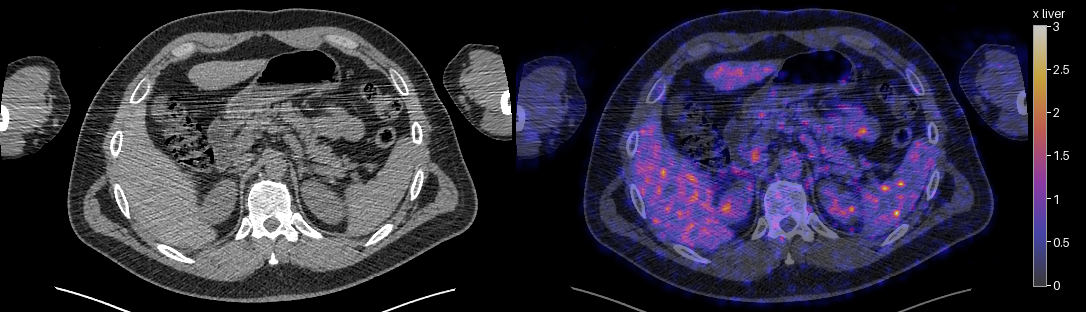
PET/CT with FDG, transverse slice; CT on the left, PET fused with CT on the right.
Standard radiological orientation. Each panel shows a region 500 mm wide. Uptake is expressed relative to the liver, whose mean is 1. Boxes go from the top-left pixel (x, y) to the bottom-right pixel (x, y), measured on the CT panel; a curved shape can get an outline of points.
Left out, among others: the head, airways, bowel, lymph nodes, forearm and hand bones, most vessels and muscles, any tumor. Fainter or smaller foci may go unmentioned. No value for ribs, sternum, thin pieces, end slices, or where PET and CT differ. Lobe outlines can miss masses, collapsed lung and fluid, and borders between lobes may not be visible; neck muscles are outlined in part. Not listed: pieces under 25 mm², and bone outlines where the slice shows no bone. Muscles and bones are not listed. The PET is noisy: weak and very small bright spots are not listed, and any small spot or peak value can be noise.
Abdomen.
Left adrenal gland at (296, 159) to (309, 177). The right adrenal gland is at (229, 169) to (241, 175). Gallbladder: (150, 93) to (168, 125). Left kidney (302, 183) to (341, 221): mean uptake 1.0 times the liver's. Right kidney: (202, 181) to (235, 221). Liver (120, 106) to (217, 248) and (187, 58) to (268, 91): mean uptake on this slice 0.9 times the whole liver's mean. Pancreas, outline (284, 103) (297, 106) (301, 114) (312, 121) (312, 129) (320, 133) (320, 143) (331, 147) (332, 154) (343, 159) (343, 177) (327, 174) (327, 170) (307, 154) (294, 126) (245, 131) (245, 121) (256, 113), mean uptake 0.5 times the liver's. Spleen (342, 138) to (415, 235): mean uptake 0.8 times the liver's. Stomach, (224, 47) to (341, 122), mean uptake 0.2 times the liver's. Aorta (265, 156) to (286, 178): mean uptake 0.7 times the liver's. Inferior vena cava: (233, 153) to (252, 169). The portal and splenic vein is at (233, 133) to (252, 151) and (284, 132) to (306, 160) and (308, 163) to (326, 172), mean uptake 0.6 times the liver's.